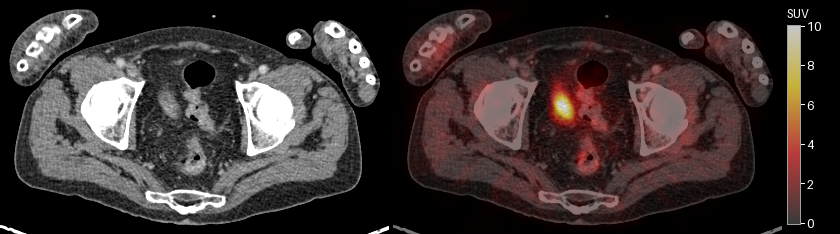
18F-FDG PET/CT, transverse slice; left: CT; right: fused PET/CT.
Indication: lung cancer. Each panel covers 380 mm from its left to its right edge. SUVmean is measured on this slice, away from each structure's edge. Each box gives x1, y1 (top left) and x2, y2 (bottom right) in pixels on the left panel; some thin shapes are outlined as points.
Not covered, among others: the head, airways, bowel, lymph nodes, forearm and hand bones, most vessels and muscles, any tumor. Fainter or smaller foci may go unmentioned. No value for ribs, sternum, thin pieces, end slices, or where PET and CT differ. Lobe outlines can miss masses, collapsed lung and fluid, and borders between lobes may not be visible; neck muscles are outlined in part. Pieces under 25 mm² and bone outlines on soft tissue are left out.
The slice passes through the pelvis.
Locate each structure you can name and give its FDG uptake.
| Structure | Location | Uptake |
|---|---|---|
| left external iliac or femoral artery | x1=258 y1=65 x2=268 y2=73 | - |
| right external iliac or femoral artery | x1=117 y1=59 x2=125 y2=67 | - |
| left external iliac or femoral vein | x1=249 y1=69 x2=257 y2=79 | - |
| right external iliac or femoral vein | x1=126 y1=63 x2=137 y2=78 | - |
| left gluteus maximus | outline 334,156 336,162 330,175 289,179 266,187 240,204 231,201 232,194 244,180 269,166 289,160 | mean SUV 0.8 |
| right gluteus maximus | outline 37,146 57,156 85,157 114,169 139,186 145,201 134,201 117,190 85,179 47,175 38,164 | mean SUV 0.7 |
| left gluteus medius | x1=295 y1=113 x2=343 y2=158 | mean SUV 0.8 |
| right gluteus medius | x1=30 y1=99 x2=74 y2=155 | mean SUV 1.0 |
| left gluteus minimus | outline 320,102 325,105 325,113 313,132 293,147 278,150 306,122 | mean SUV 1.0 |
| right gluteus minimus | outline 63,97 69,108 96,134 97,139 84,138 61,119 60,102 | mean SUV 0.8 |
| left iliopsoas muscle | x1=261 y1=66 x2=308 y2=85 | mean SUV 0.8 |
| right iliopsoas muscle | x1=72 y1=57 x2=120 y2=78 | mean SUV 0.6 |
| left iliac bone and acetabulum | x1=235 y1=82 x2=293 y2=155 | mean SUV 1.0 |
| right iliac bone and acetabulum | x1=83 y1=77 x2=143 y2=148 | mean SUV 0.8 |
| sacrum | x1=146 y1=190 x2=225 y2=213 | mean SUV 0.6 |
| left femur | x1=255 y1=88 x2=294 y2=128 | mean SUV 0.5 |
| right femur | x1=91 y1=88 x2=120 y2=117 | - |
There is also increased uptake at x1=159 y1=91 x2=182 y2=121 (peak above the display maximum of SUV 10).